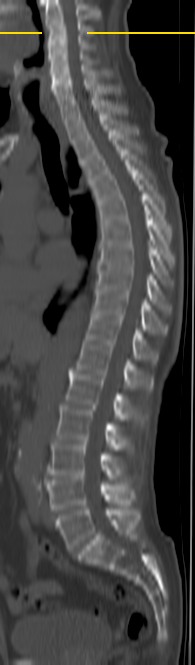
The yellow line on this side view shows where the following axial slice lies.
The line runs through the body of C3.
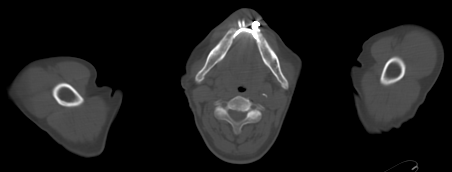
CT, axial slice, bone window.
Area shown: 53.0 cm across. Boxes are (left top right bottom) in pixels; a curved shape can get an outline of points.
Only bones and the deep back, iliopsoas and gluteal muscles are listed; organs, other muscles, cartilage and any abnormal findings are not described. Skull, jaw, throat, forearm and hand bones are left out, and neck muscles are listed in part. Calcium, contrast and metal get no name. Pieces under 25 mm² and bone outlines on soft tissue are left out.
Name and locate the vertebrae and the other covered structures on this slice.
C3: (214 96 263 133). Left humerus at (380 56 405 85). Right humerus: (52 82 83 107).